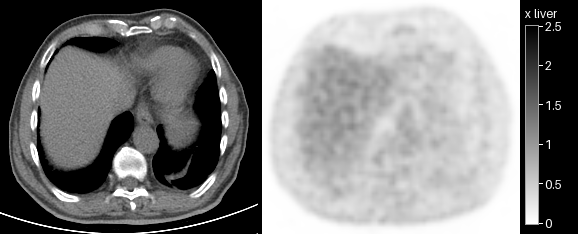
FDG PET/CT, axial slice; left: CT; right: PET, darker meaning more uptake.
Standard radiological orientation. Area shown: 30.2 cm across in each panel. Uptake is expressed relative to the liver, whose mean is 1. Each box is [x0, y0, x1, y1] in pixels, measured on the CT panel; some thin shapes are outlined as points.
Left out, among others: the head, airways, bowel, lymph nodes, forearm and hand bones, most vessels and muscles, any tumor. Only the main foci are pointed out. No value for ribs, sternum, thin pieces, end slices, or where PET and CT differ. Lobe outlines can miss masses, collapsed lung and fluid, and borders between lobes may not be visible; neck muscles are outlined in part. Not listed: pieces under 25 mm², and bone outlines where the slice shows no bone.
Lower chest and upper abdomen.
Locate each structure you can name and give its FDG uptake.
| Structure | Location | Uptake |
|---|---|---|
| liver | [41, 48, 130, 165] | here 0.9 times the whole liver's mean |
| left lower lobe | [152, 121, 221, 189] | mean uptake 0.5 times the liver's |
| right lower lobe | outline 124,112 132,116 131,131 113,152 107,175 98,187 84,193 67,192 51,182 38,155 38,142 46,163 53,169 67,172 84,169 100,154 110,125 | mean uptake 0.5 times the liver's |
| right middle lobe | [67, 37, 116, 50] | - |
| left upper lobe | [193, 71, 221, 127] | mean uptake 0.3 times the liver's |
| myocardium | [151, 54, 197, 110] | - |
| right ventricle | [129, 45, 183, 77] | mean uptake 0.6 times the liver's |
| aorta | [133, 126, 158, 152] | mean uptake 0.8 times the liver's |
| inferior vena cava | [111, 91, 134, 113] | mean uptake 0.8 times the liver's |
| left deep back muscles | [137, 197, 180, 213] | mean uptake 0.4 times the liver's |
| right deep back muscles | [84, 198, 127, 213] | mean uptake 0.4 times the liver's |
| sternum | [124, 26, 151, 35] | - |
| vertebrae (parts of three levels) | [115, 147, 142, 164] and [116, 165, 145, 179] and [113, 189, 151, 198] and [131, 202, 134, 208] | - |
| right ribs | [41, 46, 52, 66] and [33, 81, 39, 99] and [31, 112, 36, 129] and [31, 144, 38, 165] and [53, 189, 79, 201] | - |
| left ribs | [212, 56, 220, 76] and [220, 88, 226, 103] and [221, 112, 227, 126] and [220, 136, 226, 153] and [190, 175, 214, 197] | - |